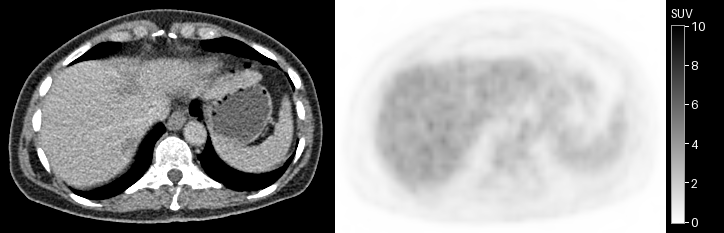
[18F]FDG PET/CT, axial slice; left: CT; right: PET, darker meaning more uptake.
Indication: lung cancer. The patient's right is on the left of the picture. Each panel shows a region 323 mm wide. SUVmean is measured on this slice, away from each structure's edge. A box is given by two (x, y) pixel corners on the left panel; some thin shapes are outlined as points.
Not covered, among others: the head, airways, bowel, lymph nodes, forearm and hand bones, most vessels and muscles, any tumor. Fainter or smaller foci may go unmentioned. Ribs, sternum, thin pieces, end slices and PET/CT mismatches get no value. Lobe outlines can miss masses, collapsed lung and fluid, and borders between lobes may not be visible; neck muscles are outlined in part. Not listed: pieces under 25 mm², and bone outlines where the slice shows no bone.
Level of the lung bases and upper abdomen.
Liver, (41, 59)-(191, 187) and (204, 80)-(237, 98), SUVmean 3.0. The left lower lobe is at outline (209, 137) (218, 158) (244, 173) (269, 173) (292, 158) (282, 175) (268, 186) (255, 190) (232, 189) (212, 178) (198, 158) (206, 149) and (190, 100)-(201, 116), SUVmean 0.8, well below the liver. Right lower lobe, outline (158, 124) (165, 130) (152, 145) (148, 167) (134, 183) (115, 195) (95, 200) (76, 193) (105, 187) (125, 174) (135, 163) (142, 140), SUVmean 1.0, well below the liver. The right middle lobe is at (75, 42)-(118, 61). Left upper lobe: outline (221, 37) (242, 42) (272, 63) (263, 63) (231, 50) (207, 49) (202, 44) (202, 40). The spleen is at (213, 99)-(292, 170), SUVmean 2.2, below the liver. Stomach (206, 74)-(271, 146): SUVmean 1.5, below the liver. The right ventricle is at (196, 64)-(214, 73). The aorta is at (184, 120)-(206, 146), SUVmean 2.2, below the liver. The inferior vena cava is at (146, 99)-(169, 124), SUVmean 2.4, below the liver. The left deep back muscles are at (179, 188)-(231, 207), SUVmean 0.9. The right deep back muscles are at (122, 188)-(171, 207), SUVmean 0.9. Vertebrae (parts of two levels), (147, 137)-(203, 187) and (170, 188)-(178, 209), SUVmean 2.2. Right ribs: (62, 48)-(85, 64) and (39, 77)-(51, 95) and (33, 111)-(40, 130) and (38, 150)-(49, 172) and (126, 167)-(155, 192) and (72, 194)-(101, 206). Left ribs at (255, 47)-(275, 59) and (289, 71)-(300, 87) and (298, 102)-(303, 119) and (293, 139)-(303, 163) and (193, 167)-(220, 187) and (247, 185)-(274, 198).